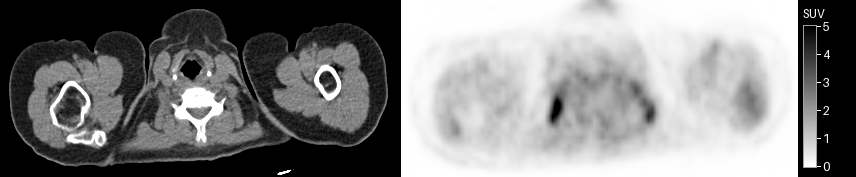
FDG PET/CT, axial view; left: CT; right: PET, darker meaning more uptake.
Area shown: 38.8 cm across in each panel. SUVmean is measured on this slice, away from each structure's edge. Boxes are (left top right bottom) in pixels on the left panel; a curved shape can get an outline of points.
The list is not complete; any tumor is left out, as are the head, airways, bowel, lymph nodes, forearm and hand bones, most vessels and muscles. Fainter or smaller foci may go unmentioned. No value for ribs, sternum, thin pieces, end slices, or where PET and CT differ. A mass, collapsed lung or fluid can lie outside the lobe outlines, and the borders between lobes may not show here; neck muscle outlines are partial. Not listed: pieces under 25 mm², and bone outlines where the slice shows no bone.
Level of the middle cervical spine.
Left deep back muscles (part), (208 119 225 138), SUVmean about 1.6. The right deep back muscles (part) are at (166 122 188 138), SUVmean about 1.4. The right clavicle is at (91 131 105 144). Left humerus, (315 65 340 100), SUVmean about 1.0. Right humerus (50 81 90 132): SUVmean about 0.9. The right scapula is at (67 128 92 143), SUVmean about 0.9. Cervical vertebrae (parts of two levels) (193 88 202 90) and outline 188,90 208,91 217,104 224,99 219,113 209,116 205,122 204,141 196,138 196,125 188,118 177,116 173,107 173,104 179,107 183,103 182,96: SUVmean about 1.6.
Focal uptake in the middle of the neck, far right of the midline, at (150 97 160 121): peak over SUV 5, where the scale ends. A focus of increased uptake lies in the middle of the neck, far left of the midline, at (246 111 251 119); peak SUV 4.3 in this picture.